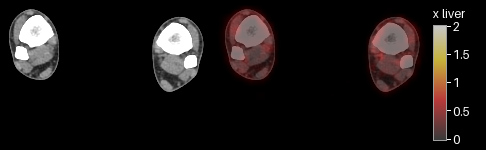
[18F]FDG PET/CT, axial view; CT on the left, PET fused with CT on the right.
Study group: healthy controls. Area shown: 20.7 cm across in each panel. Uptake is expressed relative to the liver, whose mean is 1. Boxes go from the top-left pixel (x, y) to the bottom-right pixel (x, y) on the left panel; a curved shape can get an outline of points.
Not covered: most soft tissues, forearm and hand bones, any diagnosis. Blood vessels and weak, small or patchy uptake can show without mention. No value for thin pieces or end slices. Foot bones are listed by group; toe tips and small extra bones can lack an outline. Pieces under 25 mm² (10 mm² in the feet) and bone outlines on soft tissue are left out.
The slice passes through the lower legs.
Left fibula: (184, 55) to (196, 68). Right fibula: (15, 46) to (28, 60). The left tibia is at (156, 22) to (192, 55), mean uptake 0.1 times the liver's. Right tibia (19, 15) to (53, 47): mean uptake 0.1 times the liver's.